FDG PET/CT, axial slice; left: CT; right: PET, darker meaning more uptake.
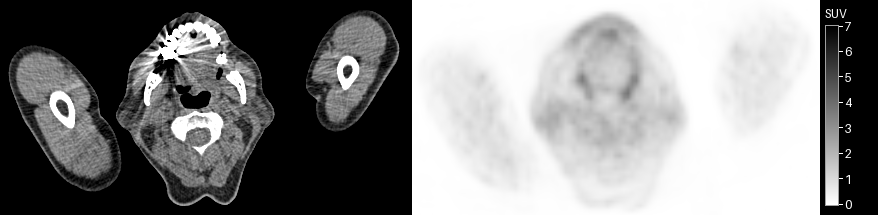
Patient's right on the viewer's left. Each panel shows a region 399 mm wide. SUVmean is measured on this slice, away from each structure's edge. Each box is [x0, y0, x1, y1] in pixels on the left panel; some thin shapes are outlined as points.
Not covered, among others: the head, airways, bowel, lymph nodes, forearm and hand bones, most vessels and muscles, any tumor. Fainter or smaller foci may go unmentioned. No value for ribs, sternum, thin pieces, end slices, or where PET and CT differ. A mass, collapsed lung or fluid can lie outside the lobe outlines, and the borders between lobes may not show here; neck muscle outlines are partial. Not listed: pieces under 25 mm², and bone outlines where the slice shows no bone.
Level of the upper cervical spine.
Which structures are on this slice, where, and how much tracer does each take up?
On this slice:
Left humerus: [337, 55, 358, 89]; mean SUV 0.7
Right humerus: [50, 89, 74, 128]; mean SUV 0.9
Cervical vertebra: [172, 112, 222, 142] and [195, 145, 207, 153]; mean SUV 1.7
A focus of increased uptake lies at the level of the upper neck, left of the midline, in front of the spine, at [209, 74, 225, 99]; SUV up to 3.7 here. There is a focus of increased uptake at the level of the upper neck, right of the midline, in front of the spine (SUV up to 3.5 here), at [166, 74, 174, 86].